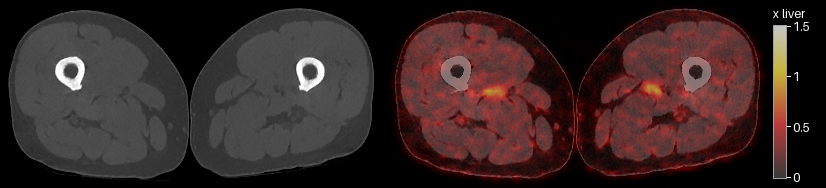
PET/CT with FDG, axial slice (bone window); left: CT; right: fused PET/CT.
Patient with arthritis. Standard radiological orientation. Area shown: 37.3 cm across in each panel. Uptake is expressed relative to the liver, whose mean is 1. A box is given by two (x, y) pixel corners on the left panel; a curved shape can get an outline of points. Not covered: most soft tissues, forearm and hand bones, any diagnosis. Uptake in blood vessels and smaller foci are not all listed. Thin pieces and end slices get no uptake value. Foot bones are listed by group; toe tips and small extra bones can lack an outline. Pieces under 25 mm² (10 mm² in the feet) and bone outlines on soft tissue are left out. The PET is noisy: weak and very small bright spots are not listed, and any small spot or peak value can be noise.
Thigh level.
Outlined structures:
Left femur: (295, 55)-(325, 91); mean uptake 0.1 times the liver's
Right femur: (54, 54)-(85, 90); mean uptake 0.1 times the liver's